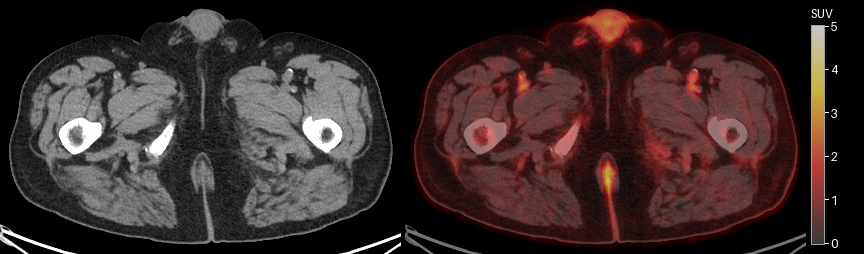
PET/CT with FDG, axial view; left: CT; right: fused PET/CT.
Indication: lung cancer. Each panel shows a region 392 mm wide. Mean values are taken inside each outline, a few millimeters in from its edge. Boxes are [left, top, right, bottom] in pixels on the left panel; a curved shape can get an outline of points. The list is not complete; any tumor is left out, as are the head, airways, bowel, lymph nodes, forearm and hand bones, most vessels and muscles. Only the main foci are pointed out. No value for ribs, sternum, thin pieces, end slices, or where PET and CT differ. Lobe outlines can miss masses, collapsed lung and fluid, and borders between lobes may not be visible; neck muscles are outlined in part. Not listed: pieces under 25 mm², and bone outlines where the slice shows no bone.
The slice passes through the pelvis.
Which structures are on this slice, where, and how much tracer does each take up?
Anatomy and uptake:
- Left gluteus maximus: [247, 166, 346, 223]; SUVmean 0.6
- Right gluteus maximus: [59, 167, 173, 224]; SUVmean 0.6
- Right iliopsoas: [92, 105, 96, 111]
- Right inferior pubic (ischiopubic) ramus and ischium: [149, 123, 173, 155]
- Left femur: [303, 117, 342, 151]; SUVmean 0.7
- Right femur: [59, 118, 101, 154]; SUVmean 1.0